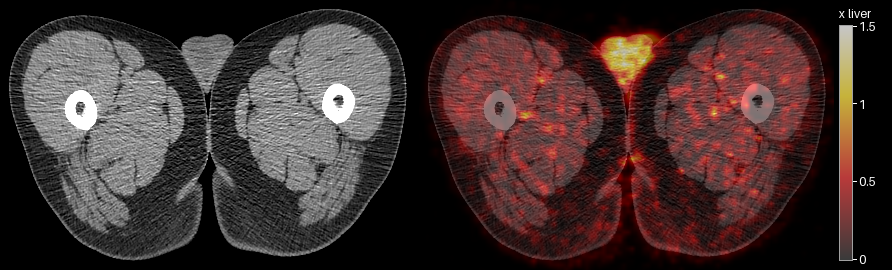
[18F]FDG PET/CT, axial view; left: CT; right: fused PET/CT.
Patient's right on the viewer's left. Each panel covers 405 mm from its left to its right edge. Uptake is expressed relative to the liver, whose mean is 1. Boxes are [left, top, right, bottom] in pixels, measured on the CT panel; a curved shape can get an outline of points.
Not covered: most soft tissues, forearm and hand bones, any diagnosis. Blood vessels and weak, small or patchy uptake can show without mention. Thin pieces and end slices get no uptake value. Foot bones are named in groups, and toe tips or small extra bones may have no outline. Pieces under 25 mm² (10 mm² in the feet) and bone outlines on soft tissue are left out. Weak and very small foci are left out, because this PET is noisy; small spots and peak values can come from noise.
Thigh level.
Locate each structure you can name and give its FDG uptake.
[{"structure": "left gluteus maximus", "location": "outline 342,165 347,165 349,170 344,183 324,209 315,215 308,205 325,180", "uptake": "about 0.2 x liver"}, {"structure": "right gluteus maximus", "location": "[70, 174, 121, 221]", "uptake": "about 0.2 x liver"}, {"structure": "left femur", "location": "[322, 83, 354, 123]", "uptake": "about 0.1 x liver"}, {"structure": "right femur", "location": "[64, 89, 97, 130]", "uptake": "about 0.1 x liver"}]
Focal uptake between the thighs, at [184, 35, 235, 83]: peak above the display maximum of 1.5 x liver.